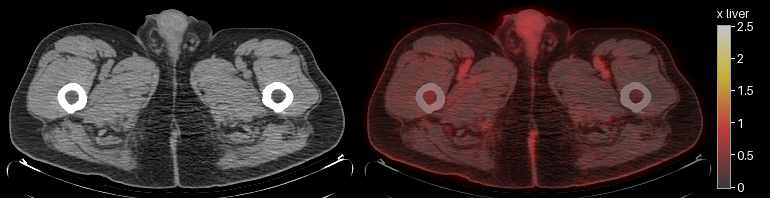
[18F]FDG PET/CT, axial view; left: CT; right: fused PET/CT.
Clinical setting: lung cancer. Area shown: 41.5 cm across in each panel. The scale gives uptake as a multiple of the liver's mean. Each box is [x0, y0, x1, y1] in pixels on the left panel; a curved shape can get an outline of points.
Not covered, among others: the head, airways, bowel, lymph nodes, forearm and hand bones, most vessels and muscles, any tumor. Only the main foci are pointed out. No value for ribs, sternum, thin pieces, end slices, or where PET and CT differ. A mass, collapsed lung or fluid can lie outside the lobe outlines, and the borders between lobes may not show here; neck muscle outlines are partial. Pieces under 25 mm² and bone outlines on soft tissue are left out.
Level of the upper thighs, below the pelvic bones.
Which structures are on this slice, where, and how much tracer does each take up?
Structures:
Left gluteus maximus: [222, 124, 306, 167]; mean uptake 0.2 times the liver's
Right gluteus maximus: [48, 126, 133, 168]; mean uptake 0.3 times the liver's
Left femur: [262, 82, 292, 112]; mean uptake 0.2 times the liver's
Right femur: [58, 83, 86, 113]; mean uptake 0.4 times the liver's